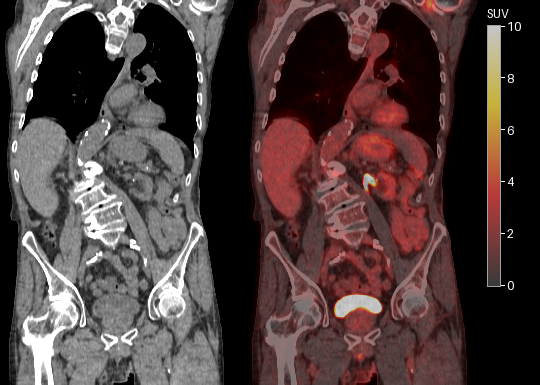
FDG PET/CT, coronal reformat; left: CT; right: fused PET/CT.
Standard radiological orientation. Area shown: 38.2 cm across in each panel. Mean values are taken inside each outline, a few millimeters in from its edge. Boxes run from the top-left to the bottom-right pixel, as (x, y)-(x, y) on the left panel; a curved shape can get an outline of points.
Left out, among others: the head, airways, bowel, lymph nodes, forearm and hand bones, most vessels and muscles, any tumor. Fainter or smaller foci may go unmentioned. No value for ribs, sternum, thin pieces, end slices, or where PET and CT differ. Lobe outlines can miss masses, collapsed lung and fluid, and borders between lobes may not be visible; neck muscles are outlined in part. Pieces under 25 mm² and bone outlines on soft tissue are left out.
The plane lies in the middle of the trunk.
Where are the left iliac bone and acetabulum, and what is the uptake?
Outline (193, 222) (198, 223) (201, 227) (202, 235) (193, 244) (185, 260) (181, 291) (178, 294) (168, 294) (160, 304) (159, 315) (155, 319) (151, 319) (148, 314) (149, 295) (185, 249); mean SUV 1.1.
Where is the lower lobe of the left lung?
Outline (166, 121) (176, 130) (178, 134) (181, 135) (183, 139) (192, 142) (192, 152) (182, 138) (176, 134) (166, 131) (165, 129) (161, 129) (161, 125) (163, 125) and (131, 62)-(143, 73).
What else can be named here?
Right iliac vein: outline (89, 244) (96, 244) (97, 249) (91, 256) (86, 258) (83, 264) (82, 279) (79, 280) (79, 265) (84, 251); mean SUV 2.0
Right paraspinal muscles: (98, 0)-(115, 10); mean SUV 1.0
Aorta: (78, 120)-(110, 162) and (125, 33)-(145, 61); mean SUV 2.1
Lower lobe of the right lung: (22, 54)-(122, 140) and (48, 62)-(53, 68); mean SUV 0.6
Left ribs: (158, 0)-(166, 6) and (139, 2)-(145, 8) and (130, 18)-(133, 24) and (188, 32)-(193, 41) and (196, 53)-(199, 62) and (197, 72)-(201, 82) and (197, 93)-(201, 104) and (196, 116)-(200, 129) and (193, 146)-(197, 157) and (186, 174)-(190, 185) and (173, 193)-(177, 201)
Right iliac artery: (86, 253)-(101, 264)
Left atrium: (111, 91)-(132, 106)
Right femur: (23, 301)-(77, 384); mean SUV 0.6
Spleen: outline (136, 128) (150, 128) (151, 130) (171, 135) (176, 141) (183, 158) (181, 173) (178, 175) (173, 173) (170, 165) (161, 159) (158, 149) (153, 147) (146, 138) (126, 134) (128, 130) (135, 130); mean SUV 1.7
Left iliac vein: (119, 234)-(127, 242) and (143, 265)-(149, 277)
Upper lobe of the right lung: (39, 12)-(104, 71); mean SUV 0.3
Upper lobe of the left lung: (133, 4)-(196, 141); mean SUV 0.5
Pancreas: (142, 169)-(151, 171)
Right adrenal: (60, 149)-(66, 162)
Left scapula: (170, 0)-(181, 6) and (189, 4)-(200, 15)
Stomach with its contents: (109, 135)-(145, 162); mean SUV 3.1; within 1 cm of its outline or inside it: SUV up to 4.7 here
Pulmonary artery: (144, 67)-(154, 76)
Left paraspinal muscles: (122, 0)-(132, 4)
Right pubis: (101, 332)-(116, 349); mean SUV 1.1
Left humerus: (190, 0)-(218, 11); mean SUV 0.8
Left kidney: (134, 172)-(152, 199); mean SUV 3.0
Right iliac bone and acetabulum: outline (26, 232) (31, 232) (40, 256) (53, 269) (60, 272) (77, 290) (85, 316) (85, 324) (83, 326) (79, 324) (80, 316) (75, 314) (70, 305) (52, 303) (50, 300) (46, 274) (38, 260) (23, 245) (23, 237); mean SUV 1.1
Left iliac artery: (129, 239)-(139, 250) and (143, 257)-(146, 264)
Left femur: (159, 294)-(184, 317); mean SUV 0.6
Liver: (17, 120)-(66, 217); mean SUV 2.5
Right scapula: outline (48, 0) (60, 0) (68, 4) (67, 6) (53, 8) (46, 14) (15, 69) (17, 54) (29, 31) (31, 21) (39, 17); mean SUV 1.0
Left gluteus minimus: (186, 253)-(200, 300); mean SUV 0.8
Vertebrae (parts of 9 levels): (117, 0)-(120, 6) and (110, 0)-(137, 15) and (108, 14)-(129, 36) and (106, 32)-(124, 50) and (106, 47)-(118, 53) and (84, 167)-(100, 177) and (74, 179)-(91, 191) and (75, 183)-(113, 213) and (84, 202)-(123, 229) and (88, 229)-(122, 245); mean SUV 1.6
Heart muscle: (129, 102)-(163, 127); mean SUV 3.0
Left adrenal: (106, 151)-(117, 166)
Portal or splenic vein: (124, 165)-(129, 168)
Right ribs: outline (80, 5) (91, 6) (90, 8) (86, 8) (85, 10) (77, 11) (69, 17) (61, 20) (68, 11) (71, 11) (75, 7) (79, 7) and (97, 12)-(104, 20) and (44, 33)-(51, 45) and (35, 54)-(41, 64) and (31, 70)-(36, 82) and (26, 90)-(31, 101) and (19, 114)-(23, 127) and (12, 141)-(16, 152) and (14, 171)-(17, 180)
Left pubis: (121, 329)-(136, 344); mean SUV 1.1
Right gluteus minimus: (30, 258)-(45, 314); mean SUV 0.7
Right gluteus medius: (15, 250)-(31, 319); mean SUV 0.8
Right iliopsoas muscle: (51, 209)-(82, 280) and (53, 343)-(58, 351) and (42, 253)-(49, 263); mean SUV 0.8
Left gluteus medius: (196, 241)-(210, 296); mean SUV 0.9
Bladder: (93, 294)-(138, 317); peak above the display maximum of SUV 10
Left iliopsoas muscle: outline (106, 181) (109, 181) (122, 192) (132, 204) (143, 223) (157, 258) (171, 257) (185, 243) (176, 261) (163, 274) (161, 279) (152, 279) (147, 260) (142, 254) (123, 210) (122, 197) (117, 192) (108, 189) and (174, 313)-(190, 340); mean SUV 0.7
Focal uptake at the level of the lower neck or upper chest, 11 cm left of the midline, next to the left scapula and the left humerus, at (182, 0)-(189, 10): SUV up to 5.4 here.
There is also increased uptake at (119, 172)-(133, 191) (peak above the display maximum of SUV 10).